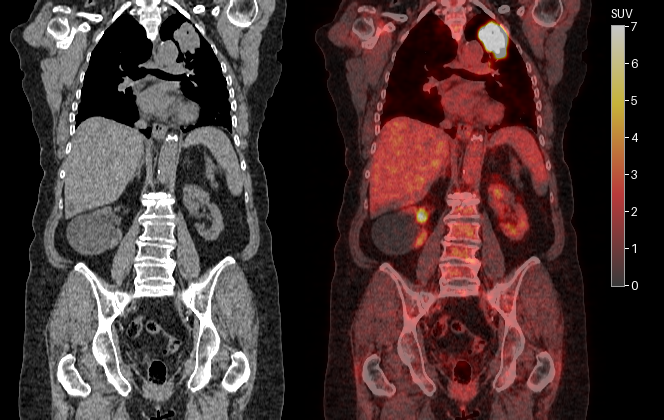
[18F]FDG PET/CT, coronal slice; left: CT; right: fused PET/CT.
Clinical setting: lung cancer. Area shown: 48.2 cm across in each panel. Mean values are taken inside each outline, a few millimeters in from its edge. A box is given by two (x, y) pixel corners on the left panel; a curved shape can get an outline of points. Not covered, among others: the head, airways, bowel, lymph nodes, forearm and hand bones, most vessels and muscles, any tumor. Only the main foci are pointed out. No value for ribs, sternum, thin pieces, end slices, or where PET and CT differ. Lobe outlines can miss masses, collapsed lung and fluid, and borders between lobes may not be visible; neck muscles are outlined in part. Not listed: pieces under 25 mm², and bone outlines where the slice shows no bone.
The plane lies in the middle of the trunk.
[{"structure": "right adrenal gland", "location": "(129, 161)-(142, 181)"}, {"structure": "left kidney", "location": "(183, 184)-(222, 239)", "uptake": "SUVmean 2.3, similar to the liver"}, {"structure": "right kidney", "location": "(89, 206)-(121, 246)"}, {"structure": "liver", "location": "(63, 116)-(142, 216)", "uptake": "SUVmean 2.4"}, {"structure": "left lower lobe", "location": "(182, 105)-(230, 132)", "uptake": "SUVmean 0.5, well below the liver"}, {"structure": "right lower lobe", "location": "(75, 94)-(137, 126) and (141, 129)-(149, 138)", "uptake": "SUVmean 0.6, well below the liver"}, {"structure": "right middle lobe", "location": "(80, 86)-(124, 104)", "uptake": "SUVmean 0.6, well below the liver"}, {"structure": "left upper lobe", "location": "(176, 39)-(228, 111) and outline (176, 13) (179, 13) (188, 21) (183, 21) (172, 30) (172, 38) (178, 46) (176, 46) (172, 38) (162, 40) (159, 35) (162, 24)", "uptake": "SUVmean 0.6, well below the liver"}, {"structure": "right upper lobe", "location": "(81, 15)-(150, 93)", "uptake": "SUVmean 0.5, well below the liver"}, {"structure": "pancreas", "location": "(205, 167)-(215, 185)"}, {"structure": "spleen", "location": "outline (201, 127) (214, 127) (226, 135) (235, 152) (238, 168) (240, 169) (242, 182) (240, 194) (232, 194) (227, 185) (225, 169) (207, 145) (201, 141) (196, 143) (187, 143) (185, 141) (192, 131)", "uptake": "SUVmean 2.0, below the liver"}, {"structure": "myocardium", "location": "(176, 103)-(196, 123)", "uptake": "SUVmean 2.0, below the liver"}, {"structure": "left atrium", "location": "(138, 86)-(172, 115)", "uptake": "SUVmean 1.8, below the liver"}, {"structure": "aorta", "location": "(158, 135)-(177, 183) and (159, 41)-(177, 63)", "uptake": "SUVmean 2.0, below the liver"}, {"structure": "inferior vena cava", "location": "(134, 114)-(147, 130)"}, {"structure": "portal and splenic vein", "location": "(206, 161)-(212, 168)"}, {"structure": "pulmonary artery", "location": "(168, 64)-(183, 74) and (125, 82)-(135, 87)", "uptake": "SUVmean 2.1, similar to the liver"}, {"structure": "left gluteus medius", "location": "(216, 266)-(252, 350)", "uptake": "SUVmean 1.0"}, {"structure": "right gluteus medius", "location": "(51, 272)-(90, 355)", "uptake": "SUVmean 0.9"}, {"structure": "left gluteus minimus", "location": "outline (217, 321) (226, 330) (227, 335) (230, 337) (230, 346) (228, 346) (225, 342) (225, 337) (223, 336) (223, 334) (220, 333)"}, {"structure": "right gluteus minimus", "location": "(88, 334)-(92, 338)"}, {"structure": "left psoas", "location": "(176, 219)-(198, 276)", "uptake": "SUVmean 0.9"}, {"structure": "left iliopsoas", "location": "(202, 274)-(205, 278)"}, {"structure": "right psoas", "location": "(112, 217)-(138, 280)", "uptake": "SUVmean 1.0"}, {"structure": "left ilium, acetabulum and ischium", "location": "outline (225, 257) (232, 257) (235, 261) (229, 263) (219, 274) (210, 296) (210, 320) (219, 337) (218, 348) (210, 360) (210, 376) (207, 381) (199, 389) (190, 391) (187, 382) (194, 372) (196, 343) (200, 329) (200, 321) (189, 305) (190, 291) (194, 283) (202, 283) (211, 273) (211, 270)", "uptake": "SUVmean 1.5"}, {"structure": "right ilium, acetabulum and ischium", "location": "outline (77, 262) (81, 262) (93, 274) (103, 289) (113, 292) (116, 296) (116, 305) (119, 312) (111, 321) (110, 333) (114, 350) (116, 351) (119, 372) (130, 384) (130, 391) (127, 395) (121, 395) (114, 384) (108, 380) (104, 367) (96, 361) (92, 351) (93, 337) (98, 329) (98, 304) (89, 281) (74, 269)", "uptake": "SUVmean 1.3"}, {"structure": "sacrum", "location": "(133, 285)-(172, 297) and (115, 291)-(130, 308) and (182, 287)-(189, 303)", "uptake": "SUVmean 1.6"}, {"structure": "left clavicle", "location": "(194, 6)-(203, 12)"}, {"structure": "right clavicle", "location": "(79, 13)-(101, 21)"}, {"structure": "left femur", "location": "(222, 351)-(249, 391)", "uptake": "SUVmean 0.7"}, {"structure": "right femur", "location": "(57, 354)-(89, 396)", "uptake": "SUVmean 0.6"}, {"structure": "left humerus", "location": "(227, 0)-(257, 27)", "uptake": "SUVmean 0.5"}, {"structure": "right humerus", "location": "(47, 17)-(69, 40)", "uptake": "SUVmean 0.7"}, {"structure": "left scapula", "location": "(212, 6)-(218, 16)"}, {"structure": "right scapula", "location": "outline (84, 21) (88, 24) (87, 31) (76, 31) (67, 48) (64, 50) (58, 48) (56, 41) (64, 39) (68, 35) (71, 26) (77, 28) and (53, 6)-(69, 16)", "uptake": "SUVmean 1.2"}, {"structure": "vertebrae (parts of 9 levels)", "location": "(136, 0)-(158, 8) and (139, 7)-(160, 23) and (143, 22)-(158, 35) and (148, 36)-(154, 38) and (143, 193)-(165, 198) and (139, 199)-(174, 218) and (140, 221)-(175, 241) and (135, 240)-(172, 261) and (134, 264)-(174, 282)", "uptake": "SUVmean 2.4"}, {"structure": "right ribs", "location": "(112, 2)-(129, 21) and (131, 9)-(135, 12) and (96, 32)-(102, 40) and (86, 52)-(90, 61) and (80, 73)-(83, 81) and (76, 90)-(80, 98) and (72, 103)-(76, 110) and (70, 114)-(73, 121) and (70, 126)-(73, 134) and (65, 142)-(69, 153) and (60, 171)-(64, 177) and (59, 199)-(62, 207)"}, {"structure": "left ribs", "location": "(164, 0)-(189, 18) and (161, 6)-(166, 10) and (195, 24)-(203, 33) and (211, 45)-(216, 51) and (220, 64)-(226, 72) and (227, 77)-(230, 85) and (229, 88)-(233, 98) and (231, 101)-(235, 111) and (232, 116)-(236, 126) and (235, 135)-(238, 145) and (241, 159)-(244, 170) and (245, 193)-(247, 201)"}]
On PET there is increased uptake at (112, 208)-(121, 222), in or next to the right kidney (peak above SUV 7, the top of the scale).
An area of increased uptake lies in the left lung field, in or next to the left upper lobe, covering (172, 21)-(203, 59); peak above SUV 7, the top of the scale.